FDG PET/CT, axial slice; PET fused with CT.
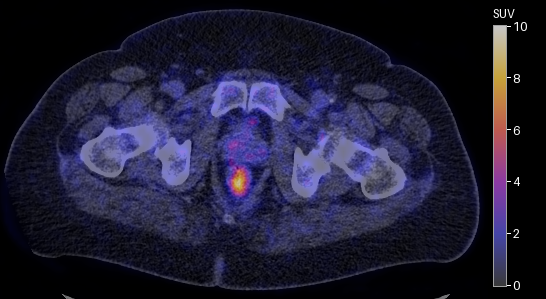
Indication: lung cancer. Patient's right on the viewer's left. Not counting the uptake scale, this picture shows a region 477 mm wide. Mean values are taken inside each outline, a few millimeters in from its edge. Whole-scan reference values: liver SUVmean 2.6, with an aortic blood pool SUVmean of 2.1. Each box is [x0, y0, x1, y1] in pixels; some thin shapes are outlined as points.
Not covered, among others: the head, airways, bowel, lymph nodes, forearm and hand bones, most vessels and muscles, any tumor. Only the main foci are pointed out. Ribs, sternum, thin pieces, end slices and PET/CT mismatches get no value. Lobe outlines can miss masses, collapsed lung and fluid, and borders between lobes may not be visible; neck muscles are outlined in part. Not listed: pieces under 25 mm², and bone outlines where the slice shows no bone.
Pelvic level.
Left femoral artery at [328, 93, 336, 102]. The right femoral artery is at [160, 83, 168, 91]. The left femoral vein is at [311, 90, 327, 106], SUVmean about 1.6, below the liver. Right femoral vein at [167, 81, 183, 95]. The left gluteus maximus is at [254, 200, 410, 252], SUVmean about 0.7. Right gluteus maximus, [71, 175, 203, 242], SUVmean about 0.7. Left iliopsoas [343, 104, 374, 140]: SUVmean about 1.0. Right iliopsoas, [120, 87, 153, 117], SUVmean about 1.0. Left ischium [292, 147, 330, 197]: SUVmean about 1.3. Left pubic bone [249, 83, 288, 120]: SUVmean about 1.8. Right ischium [158, 140, 190, 185]: SUVmean about 1.4. Right pubic bone, [211, 81, 247, 115], SUVmean about 1.7. The coccyx or lowest sacrum is at [224, 215, 233, 222]. The left femur is at [317, 131, 405, 198], SUVmean about 0.9. Right femur, [81, 122, 168, 176], SUVmean about 1.1.
There is also increased uptake at [230, 167, 247, 194] (peak SUV 9.3 in this picture), outside the named organs.